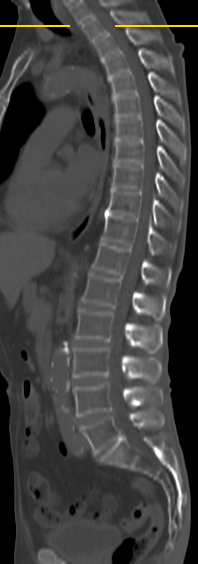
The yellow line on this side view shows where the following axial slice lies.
Level: T2.
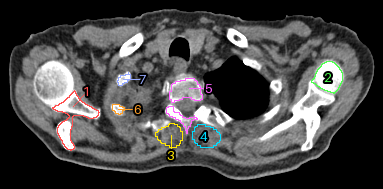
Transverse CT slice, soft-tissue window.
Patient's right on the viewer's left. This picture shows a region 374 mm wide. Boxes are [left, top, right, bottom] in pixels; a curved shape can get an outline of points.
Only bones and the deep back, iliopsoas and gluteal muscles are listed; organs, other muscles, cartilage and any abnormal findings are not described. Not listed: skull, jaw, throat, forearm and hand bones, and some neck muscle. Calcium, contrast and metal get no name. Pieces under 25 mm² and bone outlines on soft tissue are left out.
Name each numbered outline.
1: right scapula
2: left humerus
3: right deep back muscles
4: left deep back muscles
5: T2 vertebra
6: right 2nd rib
7: right 1st rib
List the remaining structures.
Part of T3: [195, 106, 222, 126] and [154, 120, 168, 130]
Left 1st rib: [243, 60, 259, 70]
Left 2nd rib: [271, 80, 281, 93]
Left 3rd rib: [210, 107, 231, 122] and [263, 106, 277, 120]
Left clavicle: [226, 28, 246, 46]
Right clavicle: [120, 33, 143, 56]
Right humerus: [34, 61, 74, 107]
Left scapula: outline 310,82 334,95 331,102 317,108 319,125 310,148 301,149 305,141 302,123 264,138 293,116 292,106 306,94